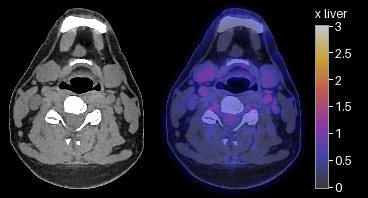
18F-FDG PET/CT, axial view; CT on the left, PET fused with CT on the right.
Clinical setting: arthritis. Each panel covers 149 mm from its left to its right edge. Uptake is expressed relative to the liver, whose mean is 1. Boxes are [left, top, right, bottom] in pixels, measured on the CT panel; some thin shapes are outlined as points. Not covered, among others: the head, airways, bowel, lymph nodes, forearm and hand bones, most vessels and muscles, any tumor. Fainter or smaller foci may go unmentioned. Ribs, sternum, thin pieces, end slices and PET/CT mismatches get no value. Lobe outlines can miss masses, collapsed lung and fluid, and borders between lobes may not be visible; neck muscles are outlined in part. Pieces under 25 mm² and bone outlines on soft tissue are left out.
Level of the middle cervical spine.
| Structure | Location |
|---|---|
| cervical vertebrae (parts of two levels) | [66, 96, 81, 103] and outline 85,102 88,104 89,112 98,110 99,120 83,127 76,134 72,134 59,121 46,118 49,110 53,110 58,113 69,130 76,130 82,126 86,118 84,112 77,112 and [62, 104, 67, 111] |